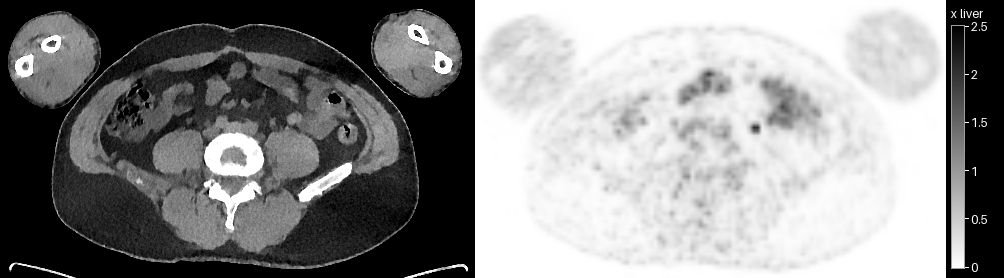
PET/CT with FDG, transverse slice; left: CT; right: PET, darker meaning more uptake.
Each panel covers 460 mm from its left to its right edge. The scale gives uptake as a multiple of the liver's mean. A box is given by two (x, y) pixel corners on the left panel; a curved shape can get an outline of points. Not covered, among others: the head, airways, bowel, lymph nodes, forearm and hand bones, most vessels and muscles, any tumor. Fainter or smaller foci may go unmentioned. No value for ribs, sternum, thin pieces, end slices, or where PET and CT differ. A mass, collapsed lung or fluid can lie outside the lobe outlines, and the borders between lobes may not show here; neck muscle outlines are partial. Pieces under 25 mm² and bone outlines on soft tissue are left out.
Lower abdomen, at the iliac crests.
Outlined structures:
Left common iliac artery: (245, 121)-(258, 133)
Right common iliac artery: (215, 116)-(227, 127)
Left common iliac vein: (225, 122)-(251, 133)
Right common iliac vein: (204, 125)-(217, 138)
Left paraspinal muscles: (238, 196)-(300, 247); about 0.2 x liver
Right paraspinal muscles: (164, 191)-(223, 244); about 0.2 x liver
Left psoas muscle: (267, 131)-(315, 175); about 0.2 x liver
Right psoas muscle: (155, 131)-(203, 172); about 0.2 x liver
Left iliac bone: outline (346, 163) (353, 163) (350, 174) (310, 200) (304, 203) (299, 201) (300, 192) (309, 184); about 0.3 x liver
Right iliac bone: (125, 172)-(147, 188)
Vertebrae (parts of two levels): (203, 133)-(262, 174) and (203, 179)-(213, 186) and (248, 182)-(262, 195) and outline (214, 186) (231, 198) (245, 187) (255, 193) (255, 198) (242, 201) (236, 207) (232, 218) (233, 229) (225, 226) (228, 218) (225, 204) (208, 195) (208, 190); about 0.4 x liver